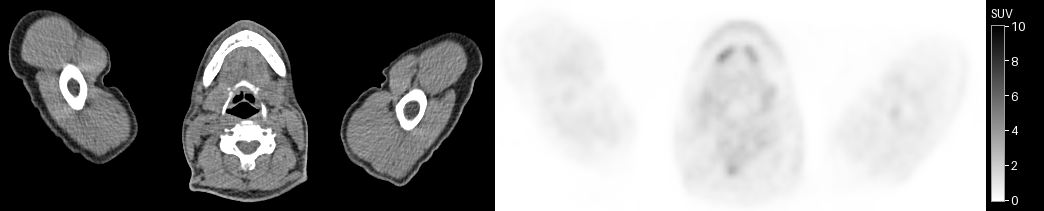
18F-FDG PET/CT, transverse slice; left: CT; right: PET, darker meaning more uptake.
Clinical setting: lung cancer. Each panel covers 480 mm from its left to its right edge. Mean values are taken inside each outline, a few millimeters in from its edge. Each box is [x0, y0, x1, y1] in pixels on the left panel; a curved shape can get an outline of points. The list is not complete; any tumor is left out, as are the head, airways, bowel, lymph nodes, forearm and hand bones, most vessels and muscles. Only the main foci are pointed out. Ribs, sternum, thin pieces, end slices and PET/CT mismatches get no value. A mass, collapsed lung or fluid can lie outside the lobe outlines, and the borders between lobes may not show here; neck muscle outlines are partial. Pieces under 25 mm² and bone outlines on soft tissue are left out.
Level of the middle cervical spine.
The left humerus is at [396, 90, 425, 130], mean SUV 0.9. Right humerus, [60, 65, 87, 110], mean SUV 0.9. Cervical vertebra, [222, 125, 275, 169], mean SUV 1.8.
Focal uptake at the level of the middle of the neck, over 4 cm in front of the spine, at [223, 50, 236, 61]: SUV up to 4.3 here.